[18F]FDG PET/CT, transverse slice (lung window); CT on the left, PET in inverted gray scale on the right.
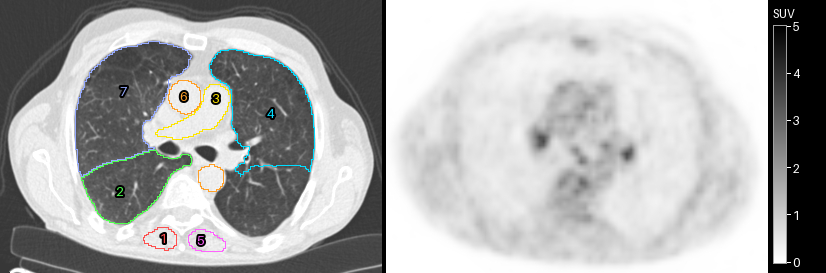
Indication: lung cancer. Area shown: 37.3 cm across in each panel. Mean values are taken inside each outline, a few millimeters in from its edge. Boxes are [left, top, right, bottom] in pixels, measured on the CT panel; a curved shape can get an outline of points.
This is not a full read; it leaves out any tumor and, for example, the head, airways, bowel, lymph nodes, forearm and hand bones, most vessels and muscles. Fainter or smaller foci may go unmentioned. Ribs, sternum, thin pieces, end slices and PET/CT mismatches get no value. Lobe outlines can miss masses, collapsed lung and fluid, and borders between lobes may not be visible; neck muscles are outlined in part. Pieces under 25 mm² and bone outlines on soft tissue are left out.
The slice passes through the chest.
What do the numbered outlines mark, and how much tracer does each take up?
1: right deep back muscles, SUVmean 1.0
2: right lower lobe, SUVmean 0.5
3: pulmonary artery, SUVmean 1.4
4: left upper lobe, SUVmean 0.5
5: left deep back muscles, SUVmean 1.0
6: aorta, SUVmean 1.4
7: right upper lobe, SUVmean 0.4
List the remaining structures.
Left lower lobe: [214, 166, 310, 236]; SUVmean 0.5
Left scapula: outline 343,167 349,167 351,175 336,186 331,205 314,220 302,227 305,222 316,217 329,204 339,171
Right scapula: outline 40,149 45,150 49,156 51,183 55,192 71,208 78,222 74,221 70,211 51,190 47,166 33,156 33,153
Sternum: [184, 33, 206, 49]
Vertebrae (parts of three levels): [164, 175, 203, 208] and [192, 215, 200, 219] and [161, 218, 202, 233] and [180, 243, 183, 250]; SUVmean 1.7
Right ribs: [109, 38, 126, 51] and [66, 110, 77, 183] and [91, 214, 103, 233] and [118, 224, 133, 239]
Left ribs: [315, 103, 322, 159] and outline 311,181 314,185 310,200 304,211 292,223 295,217 295,206 and [202, 203, 235, 236] and [255, 235, 280, 251]
There is a focus of increased uptake in the left lung field, in or next to the left upper lobe (peak SUV 3.5 in this picture), at [237, 149, 245, 159]. There is a focus of increased uptake in the chest, right of the midline, next to the right upper lobe and the right lower lobe (peak SUV 3.4 in this picture), at [151, 142, 159, 146].